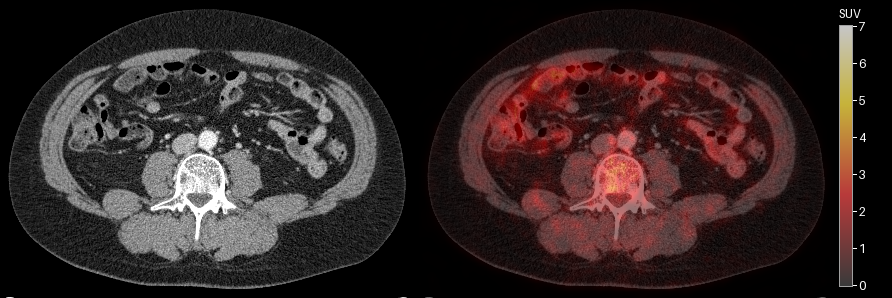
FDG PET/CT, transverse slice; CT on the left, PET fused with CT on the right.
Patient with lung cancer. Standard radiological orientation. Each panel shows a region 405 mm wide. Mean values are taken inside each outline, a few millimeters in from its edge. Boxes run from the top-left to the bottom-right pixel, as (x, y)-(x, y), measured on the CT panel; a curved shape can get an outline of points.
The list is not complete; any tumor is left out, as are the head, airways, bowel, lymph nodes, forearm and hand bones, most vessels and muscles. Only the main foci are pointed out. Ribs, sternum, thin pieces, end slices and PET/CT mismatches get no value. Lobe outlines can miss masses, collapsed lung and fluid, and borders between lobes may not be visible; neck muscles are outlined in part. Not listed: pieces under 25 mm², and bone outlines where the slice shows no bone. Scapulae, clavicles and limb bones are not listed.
The slice passes through the abdomen.
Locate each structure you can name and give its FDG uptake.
Outlined structures:
Aorta: (197, 130)-(216, 149); SUVmean 1.6
Inferior vena cava: (171, 133)-(195, 153); SUVmean 1.2
Left deep back muscles: (204, 213)-(273, 258); SUVmean 0.9
Right deep back muscles: (122, 213)-(192, 256); SUVmean 1.0
Left psoas: (225, 151)-(258, 198); SUVmean 0.9
Right psoas: (144, 153)-(175, 196); SUVmean 1.0
Vertebra: outline (193, 154) (213, 157) (220, 164) (224, 196) (236, 207) (224, 213) (221, 207) (216, 212) (210, 207) (201, 214) (198, 229) (196, 214) (189, 204) (181, 210) (169, 207) (151, 209) (174, 195) (179, 168); SUVmean 2.5